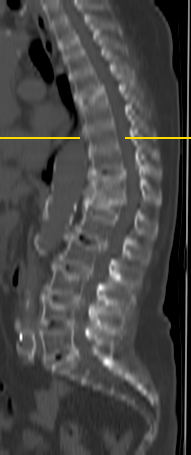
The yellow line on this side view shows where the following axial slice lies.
Level: T9.
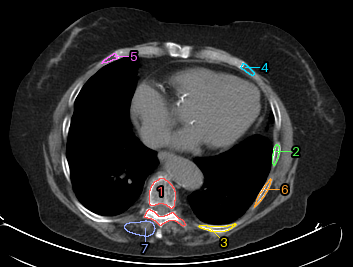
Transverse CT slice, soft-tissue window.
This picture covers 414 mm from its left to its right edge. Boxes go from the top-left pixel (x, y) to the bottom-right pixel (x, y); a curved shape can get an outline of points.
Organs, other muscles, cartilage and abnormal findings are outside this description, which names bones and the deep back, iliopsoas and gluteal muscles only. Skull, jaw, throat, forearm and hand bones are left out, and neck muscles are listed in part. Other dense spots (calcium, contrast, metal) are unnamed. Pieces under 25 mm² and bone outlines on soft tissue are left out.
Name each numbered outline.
1: T9 vertebra
2: left rib
3: left rib
4: left rib
5: right rib
6: left rib
7: right deep back muscles
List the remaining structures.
Part of T8: (156, 230) to (160, 236)
Sternum: (167, 43) to (190, 57)
Left deep back muscles: (164, 223) to (193, 238)
Right ribs: (69, 81) to (82, 104) and (63, 113) to (70, 137) and (61, 152) to (69, 180) and outline (71, 196) (89, 212) (111, 220) (97, 221) (90, 218) (74, 205) (70, 198)
Left rib: (271, 102) to (280, 127)